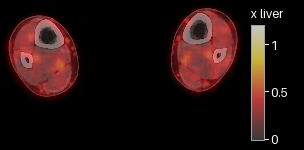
FDG PET/CT, axial view; fused image.
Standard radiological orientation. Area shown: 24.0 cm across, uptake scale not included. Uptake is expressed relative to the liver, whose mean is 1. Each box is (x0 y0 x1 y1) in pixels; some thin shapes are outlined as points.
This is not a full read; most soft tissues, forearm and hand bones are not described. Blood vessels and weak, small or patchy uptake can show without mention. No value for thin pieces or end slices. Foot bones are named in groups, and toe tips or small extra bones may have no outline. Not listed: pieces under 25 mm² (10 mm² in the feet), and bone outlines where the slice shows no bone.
Lower legs.
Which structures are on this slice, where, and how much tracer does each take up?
The left fibula is at (213 48 226 62). Right fibula at (19 51 32 67). Left tibia (184 13 212 44): mean uptake 0.1 times the liver's. Right tibia, (35 19 63 49), mean uptake 0.1 times the liver's.